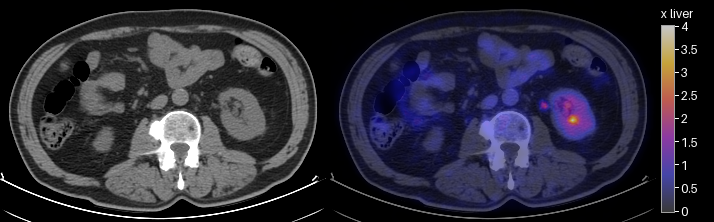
[18F]FDG PET/CT, axial slice; left: CT; right: fused PET/CT.
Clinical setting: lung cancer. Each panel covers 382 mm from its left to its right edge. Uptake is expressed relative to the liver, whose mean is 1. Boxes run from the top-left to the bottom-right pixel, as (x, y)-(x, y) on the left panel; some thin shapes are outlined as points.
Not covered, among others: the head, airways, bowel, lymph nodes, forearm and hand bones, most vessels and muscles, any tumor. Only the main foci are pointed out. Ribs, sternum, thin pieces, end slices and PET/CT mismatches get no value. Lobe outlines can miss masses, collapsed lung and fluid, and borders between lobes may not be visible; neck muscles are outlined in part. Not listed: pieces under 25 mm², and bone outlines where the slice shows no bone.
Abdominal level.
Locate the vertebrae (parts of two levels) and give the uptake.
At (148, 111)-(200, 169) and (166, 156)-(174, 168) and (185, 157)-(191, 165) and (178, 175)-(182, 188); about 0.7 x liver.
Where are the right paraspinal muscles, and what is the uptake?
At (111, 164)-(174, 199); about 0.3 x liver.
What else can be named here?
Left kidney: (220, 88)-(265, 140); about 1.2 x liver
Right psoas muscle: (132, 122)-(152, 154); about 0.2 x liver
Right kidney: (93, 127)-(114, 150)
Left psoas muscle: (202, 119)-(221, 149); about 0.2 x liver
IVC: (151, 95)-(166, 108)
Left paraspinal muscles: (187, 158)-(251, 195); about 0.3 x liver
Aorta: (171, 88)-(188, 105); about 0.8 x liver
Increased uptake in or close to the left kidney lies at (238, 115)-(248, 124); up to 3.9 x liver.